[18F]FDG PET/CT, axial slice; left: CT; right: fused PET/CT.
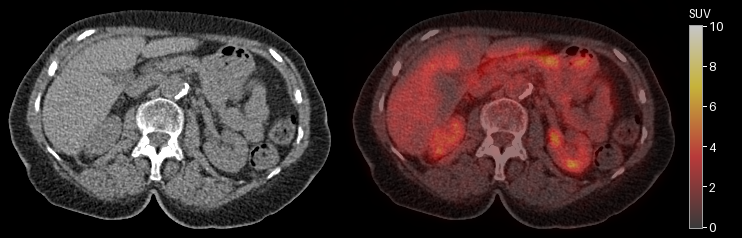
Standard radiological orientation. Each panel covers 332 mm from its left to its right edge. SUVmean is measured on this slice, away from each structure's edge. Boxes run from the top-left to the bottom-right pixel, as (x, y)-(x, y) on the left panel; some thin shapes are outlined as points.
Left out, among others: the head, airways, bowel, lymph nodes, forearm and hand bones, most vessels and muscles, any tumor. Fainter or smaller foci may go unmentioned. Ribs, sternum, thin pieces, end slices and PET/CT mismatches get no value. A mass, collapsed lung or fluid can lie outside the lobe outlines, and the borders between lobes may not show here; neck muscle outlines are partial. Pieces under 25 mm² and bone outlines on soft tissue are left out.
Abdomen.
| Structure | Location | Uptake |
|---|---|---|
| gallbladder | (108, 72)-(121, 78) | - |
| left kidney | (204, 130)-(247, 171) | mean SUV 3.3 |
| right kidney | (83, 115)-(121, 155) | mean SUV 3.8 |
| liver | outline (184, 36) (196, 41) (195, 48) (150, 57) (140, 52) (130, 68) (107, 72) (113, 82) (123, 88) (76, 154) (60, 151) (51, 143) (43, 128) (43, 101) (54, 78) (74, 56) (108, 39) (143, 38) (147, 44) | mean SUV 2.3 |
| pancreas | outline (180, 56) (203, 64) (221, 87) (221, 102) (211, 102) (202, 88) (199, 73) (190, 66) (151, 69) (154, 63) | mean SUV 2.5 |
| stomach with its contents | (202, 46)-(253, 94) | mean SUV 2.9; in or next to it: SUV up to 5.2 here |
| aorta | (160, 75)-(186, 97) | mean SUV 2.3 |
| IVC | (127, 76)-(152, 95) | mean SUV 2.3 |
| left paraspinal muscles | (164, 158)-(224, 205) | mean SUV 0.8 |
| right paraspinal muscles | (82, 156)-(147, 195) | mean SUV 0.9 |
| left psoas muscle | (187, 112)-(198, 146) | - |
| right psoas muscle | (124, 110)-(133, 137) | - |
| vertebrae (parts of two levels) | (133, 98)-(183, 159) and (144, 146)-(170, 180) | mean SUV 1.6 |
| right ribs | (50, 63)-(56, 74) and (36, 93)-(39, 108) and (48, 147)-(58, 159) | - |
| left ribs | (296, 90)-(300, 102) and (297, 127)-(303, 142) and (268, 167)-(280, 177) | - |
Increased uptake in or close to the left kidney lies at (206, 132)-(215, 145) and (222, 159)-(235, 168); highest among them: SUV up to 5.8 here. On PET there is increased uptake at (92, 145)-(97, 154) and (102, 123)-(113, 141), in or next to the right kidney (brightest of these: SUV up to 4.5 here).